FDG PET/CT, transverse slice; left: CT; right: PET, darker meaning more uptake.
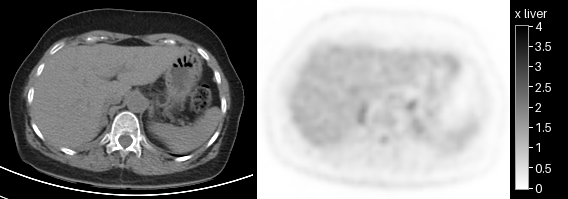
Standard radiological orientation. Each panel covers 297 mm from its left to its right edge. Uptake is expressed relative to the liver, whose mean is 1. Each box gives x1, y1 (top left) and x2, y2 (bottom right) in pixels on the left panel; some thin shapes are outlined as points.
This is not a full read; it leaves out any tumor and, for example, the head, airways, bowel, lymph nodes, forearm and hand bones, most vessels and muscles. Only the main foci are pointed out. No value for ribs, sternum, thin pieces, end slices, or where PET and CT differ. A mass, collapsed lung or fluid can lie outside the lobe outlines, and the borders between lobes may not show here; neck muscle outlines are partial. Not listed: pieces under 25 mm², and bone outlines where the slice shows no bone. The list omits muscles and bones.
Abdominal level.
[{"structure": "left adrenal gland", "location": "x1=150 y1=110 x2=153 y2=117"}, {"structure": "right adrenal gland", "location": "x1=101 y1=105 x2=108 y2=126"}, {"structure": "liver", "location": "x1=33 y1=44 x2=187 y2=146", "uptake": "mean uptake on this slice 1.0 times the whole liver's mean"}, {"structure": "spleen", "location": "x1=152 y1=106 x2=219 y2=153", "uptake": "mean uptake 0.7 times the liver's"}, {"structure": "stomach", "location": "x1=165 y1=53 x2=201 y2=103", "uptake": "mean uptake 0.8 times the liver's"}, {"structure": "aorta", "location": "x1=127 y1=92 x2=147 y2=112", "uptake": "mean uptake 0.8 times the liver's"}, {"structure": "inferior vena cava", "location": "x1=106 y1=96 x2=119 y2=104"}]